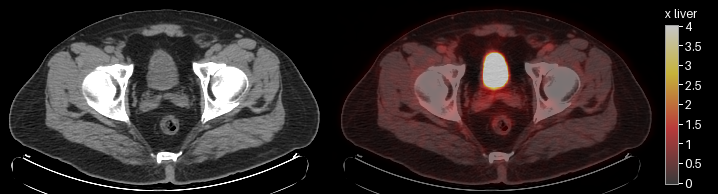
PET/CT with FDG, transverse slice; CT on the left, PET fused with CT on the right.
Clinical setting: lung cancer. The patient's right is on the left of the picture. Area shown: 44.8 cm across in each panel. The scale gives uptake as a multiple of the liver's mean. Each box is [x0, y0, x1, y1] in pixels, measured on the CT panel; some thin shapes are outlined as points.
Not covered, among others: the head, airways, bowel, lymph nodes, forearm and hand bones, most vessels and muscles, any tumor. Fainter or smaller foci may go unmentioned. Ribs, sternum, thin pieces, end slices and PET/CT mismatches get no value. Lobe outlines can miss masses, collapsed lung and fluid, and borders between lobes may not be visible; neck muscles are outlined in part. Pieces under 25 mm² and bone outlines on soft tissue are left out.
The slice passes through the pelvis.
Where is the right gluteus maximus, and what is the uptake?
At [49, 115, 143, 164]; mean uptake 0.3 times the liver's.
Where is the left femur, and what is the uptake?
At [212, 66, 247, 102]; mean uptake 0.1 times the liver's.
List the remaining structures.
Urinary bladder: [147, 50, 177, 89]; peak above 4 times the liver's mean, the top of the scale
Right hip bone around the acetabulum: [89, 65, 131, 120]; mean uptake 0.4 times the liver's
Right external iliac or femoral artery: [105, 46, 113, 53]
Left external iliac or femoral vein: [204, 50, 212, 57]
Right iliopsoas: [80, 46, 110, 64]; mean uptake 0.4 times the liver's
Left external iliac or femoral artery: [212, 44, 221, 51]
Coccyx or lowest sacrum: [157, 153, 180, 161]
Left iliopsoas: [213, 44, 245, 63]; mean uptake 0.3 times the liver's
Right femur: [83, 71, 115, 103]; mean uptake 0.2 times the liver's
Left gluteus medius: [255, 70, 276, 112]
Right external iliac or femoral vein: [115, 51, 123, 60]
Right gluteus minimus: outline 72,81 80,98 91,111 83,110 72,102 68,91 68,86; mean uptake 0.5 times the liver's
Right gluteus medius: [46, 67, 72, 116]; mean uptake 0.4 times the liver's
Left gluteus minimus: [246, 63, 261, 104]
Left gluteus maximus: [192, 110, 283, 160]; mean uptake 0.3 times the liver's
Left hip bone around the acetabulum: [193, 63, 237, 122]; mean uptake 0.4 times the liver's